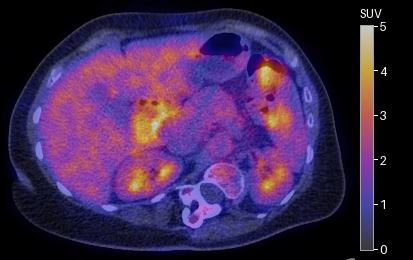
PET/CT with FDG, axial view; PET fused with CT.
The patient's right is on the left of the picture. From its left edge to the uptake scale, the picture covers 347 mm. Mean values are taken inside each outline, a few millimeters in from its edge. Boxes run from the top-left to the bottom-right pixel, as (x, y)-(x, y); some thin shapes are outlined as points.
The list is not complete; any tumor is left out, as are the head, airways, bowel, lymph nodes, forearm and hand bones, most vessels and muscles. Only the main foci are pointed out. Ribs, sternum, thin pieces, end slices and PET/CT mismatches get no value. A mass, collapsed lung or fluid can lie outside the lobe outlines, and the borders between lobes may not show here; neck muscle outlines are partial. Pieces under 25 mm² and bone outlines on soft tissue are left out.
The slice passes through the abdomen.
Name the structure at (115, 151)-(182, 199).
Right kidney, SUVmean about 2.7, above the liver.
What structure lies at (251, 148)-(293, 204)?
Left kidney, SUVmean about 2.6, similar to the liver.
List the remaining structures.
Inferior vena cava: (167, 131)-(196, 153); SUVmean about 1.4, below the liver
Stomach: (184, 31)-(250, 92); SUVmean about 1.2, below the liver
Liver: (40, 33)-(211, 202); SUVmean about 2.3
Right deep back muscles: (129, 202)-(177, 227); SUVmean about 0.5
Spleen: (269, 77)-(305, 170); SUVmean about 2.1, similar to the liver
Right ribs: (49, 71)-(59, 84) and (34, 108)-(40, 122) and (37, 142)-(42, 158) and (57, 182)-(69, 195) and (152, 194)-(163, 201) and (103, 205)-(116, 210)
Gallbladder: outline (100, 85) (112, 96) (126, 103) (131, 111) (130, 118) (120, 115) (111, 105) (98, 98) (97, 86)
Left deep back muscles: (201, 219)-(253, 238); SUVmean about 0.7
Vertebra: (201, 163)-(243, 198) and outline (198, 183) (203, 201) (219, 206) (220, 210) (202, 221) (195, 213) (200, 203) (192, 198) (186, 204) (177, 189) (177, 186); SUVmean about 1.9
Portal and splenic vein: (167, 119)-(179, 127)
Aorta: (207, 134)-(231, 156); SUVmean about 1.7, below the liver
Left ribs: (304, 88)-(311, 101) and (308, 114)-(313, 125) and (308, 146)-(313, 162) and (281, 191)-(293, 202)
Pancreas: (175, 86)-(239, 133); SUVmean about 1.7, below the liver
On PET there is increased uptake at (265, 182)-(270, 188), in or next to the left kidney (peak SUV 4.5 in this picture). On PET there is increased uptake at (131, 179)-(140, 189) and (162, 169)-(168, 175), in or next to the right kidney (brightest of these: peak SUV 4.9 in this picture).
There is also increased uptake at (261, 65)-(269, 82) (peak SUV 4.6 in this picture), outside the named organs. Uptake is also increased at (150, 110)-(166, 136) (peak over SUV 5, where the scale ends).